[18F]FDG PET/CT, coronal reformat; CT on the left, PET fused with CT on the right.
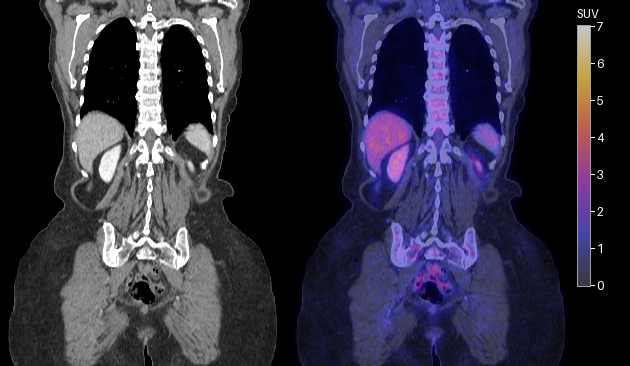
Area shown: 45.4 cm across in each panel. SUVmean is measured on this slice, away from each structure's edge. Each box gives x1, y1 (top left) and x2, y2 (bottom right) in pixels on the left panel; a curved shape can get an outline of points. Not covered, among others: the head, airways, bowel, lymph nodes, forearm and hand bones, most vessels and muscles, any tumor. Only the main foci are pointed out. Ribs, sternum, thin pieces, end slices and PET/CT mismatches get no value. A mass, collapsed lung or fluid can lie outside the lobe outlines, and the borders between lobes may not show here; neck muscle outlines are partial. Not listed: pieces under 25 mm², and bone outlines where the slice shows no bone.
The plane lies in the back part of the trunk.
On this slice:
- Left kidney: x1=188 y1=163 x2=191 y2=168
- Right kidney: x1=99 y1=146 x2=119 y2=181; SUVmean 3.0
- Liver: x1=76 y1=113 x2=122 y2=172; SUVmean 2.8
- Left lower lobe: x1=161 y1=47 x2=211 y2=140; SUVmean 0.6
- Right lower lobe: x1=80 y1=51 x2=138 y2=136; SUVmean 0.6
- Left upper lobe: x1=163 y1=24 x2=202 y2=59; SUVmean 0.6
- Right upper lobe: x1=90 y1=19 x2=135 y2=61; SUVmean 0.5
- Spleen: x1=186 y1=126 x2=210 y2=155; SUVmean 1.9
- Left deep back muscles: x1=151 y1=161 x2=187 y2=234 and x1=153 y1=0 x2=166 y2=18; SUVmean 0.8
- Right deep back muscles: x1=109 y1=171 x2=145 y2=234 and x1=130 y1=0 x2=144 y2=18 and x1=137 y1=167 x2=141 y2=170; SUVmean 0.8
- Left gluteus maximus: x1=166 y1=244 x2=217 y2=361; SUVmean 0.6
- Right gluteus maximus: x1=63 y1=240 x2=124 y2=365; SUVmean 0.7
- Right gluteus medius: x1=96 y1=227 x2=103 y2=247
- Left ilium: x1=174 y1=227 x2=188 y2=267; SUVmean 1.6
- Right ilium: x1=103 y1=221 x2=116 y2=266; SUVmean 1.7
- Sacrum: outline 130,236 133,242 138,242 144,236 150,238 155,244 166,242 176,253 174,259 175,267 160,262 159,259 162,258 161,248 151,247 147,239 140,245 134,245 126,260 121,266 118,266 117,255 114,250 117,250 122,245 122,238 129,238 and x1=137 y1=248 x2=155 y2=258; SUVmean 1.8
- Left clavicle: x1=202 y1=0 x2=208 y2=1
- Left scapula: outline 209,17 215,17 215,29 222,60 221,91 217,87 220,80 221,67 217,39 213,28 207,23 202,22 203,19 208,19 and x1=218 y1=0 x2=235 y2=7; SUVmean 0.7
- Right scapula: outline 87,13 89,13 88,18 79,24 74,38 74,52 70,60 69,70 75,83 71,87 68,64 73,48 76,15 86,15 and x1=57 y1=0 x2=62 y2=1
- Vertebrae (parts of 17 levels): x1=147 y1=4 x2=150 y2=10 and x1=141 y1=13 x2=154 y2=22 and x1=151 y1=19 x2=165 y2=27 and x1=137 y1=23 x2=146 y2=27 and x1=139 y1=32 x2=157 y2=46 and x1=139 y1=47 x2=156 y2=59 and x1=139 y1=60 x2=157 y2=70 and x1=137 y1=71 x2=158 y2=83 and x1=136 y1=83 x2=159 y2=95 and x1=136 y1=96 x2=160 y2=108 and x1=139 y1=109 x2=160 y2=123 and x1=139 y1=124 x2=149 y2=136 and x1=151 y1=124 x2=160 y2=134 and x1=151 y1=139 x2=163 y2=162 and x1=137 y1=141 x2=148 y2=162 and x1=136 y1=156 x2=141 y2=164 and x1=158 y1=156 x2=162 y2=162 and x1=146 y1=163 x2=152 y2=175 and x1=147 y1=178 x2=152 y2=190 and x1=147 y1=195 x2=150 y2=207 and x1=145 y1=210 x2=149 y2=222 and x1=143 y1=223 x2=148 y2=234 and x1=134 y1=233 x2=138 y2=237; SUVmean 2.0
- Right ribs: x1=131 y1=21 x2=135 y2=25 and x1=96 y1=24 x2=105 y2=33 and x1=137 y1=32 x2=139 y2=40 and x1=87 y1=41 x2=92 y2=50 and x1=136 y1=43 x2=138 y2=50 and x1=84 y1=54 x2=88 y2=61 and x1=82 y1=66 x2=86 y2=74 and x1=81 y1=79 x2=84 y2=89 and x1=80 y1=96 x2=83 y2=106 and x1=75 y1=114 x2=79 y2=125 and x1=73 y1=143 x2=75 y2=151 and x1=130 y1=146 x2=135 y2=153 and x1=82 y1=171 x2=87 y2=177
- Left ribs: x1=166 y1=19 x2=192 y2=29 and x1=158 y1=32 x2=162 y2=38 and x1=197 y1=36 x2=202 y2=44 and x1=158 y1=43 x2=160 y2=50 and x1=202 y1=49 x2=207 y2=57 and x1=205 y1=62 x2=210 y2=70 and x1=207 y1=77 x2=211 y2=85 and x1=208 y1=92 x2=212 y2=102 and x1=211 y1=113 x2=215 y2=121 and x1=162 y1=126 x2=165 y2=130 and x1=213 y1=135 x2=215 y2=145 and x1=164 y1=146 x2=172 y2=155 and x1=202 y1=160 x2=206 y2=168